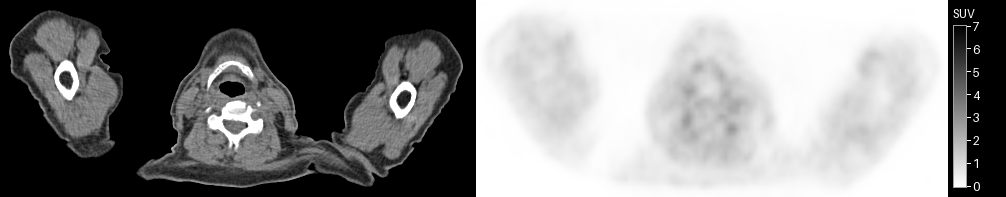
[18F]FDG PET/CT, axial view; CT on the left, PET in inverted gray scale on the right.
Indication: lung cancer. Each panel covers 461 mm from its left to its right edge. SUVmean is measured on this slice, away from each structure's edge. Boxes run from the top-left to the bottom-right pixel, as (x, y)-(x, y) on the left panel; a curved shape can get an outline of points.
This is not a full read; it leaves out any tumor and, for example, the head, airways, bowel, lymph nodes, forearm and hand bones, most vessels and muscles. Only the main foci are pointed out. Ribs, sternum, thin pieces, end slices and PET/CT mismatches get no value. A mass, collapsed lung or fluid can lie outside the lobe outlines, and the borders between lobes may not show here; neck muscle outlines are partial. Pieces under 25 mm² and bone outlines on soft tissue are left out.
Middle of the neck.
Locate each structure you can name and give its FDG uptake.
| Structure | Location | Uptake |
|---|---|---|
| left humerus | (390, 82)-(415, 118) | SUVmean 0.6 |
| right humerus | (55, 61)-(78, 100) | SUVmean 0.9 |
| cervical vertebrae (parts of two levels) | (226, 101)-(244, 108) and outline (248, 107) (253, 110) (250, 113) (252, 121) (262, 119) (262, 128) (259, 132) (246, 132) (236, 148) (234, 143) (229, 146) (228, 136) (219, 128) (211, 128) (208, 118) (211, 115) (219, 118) (223, 109) (231, 116) (244, 115) | - |